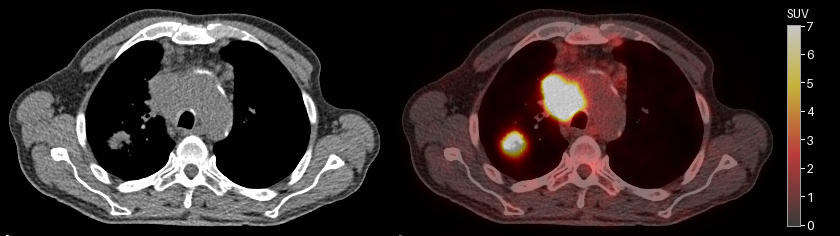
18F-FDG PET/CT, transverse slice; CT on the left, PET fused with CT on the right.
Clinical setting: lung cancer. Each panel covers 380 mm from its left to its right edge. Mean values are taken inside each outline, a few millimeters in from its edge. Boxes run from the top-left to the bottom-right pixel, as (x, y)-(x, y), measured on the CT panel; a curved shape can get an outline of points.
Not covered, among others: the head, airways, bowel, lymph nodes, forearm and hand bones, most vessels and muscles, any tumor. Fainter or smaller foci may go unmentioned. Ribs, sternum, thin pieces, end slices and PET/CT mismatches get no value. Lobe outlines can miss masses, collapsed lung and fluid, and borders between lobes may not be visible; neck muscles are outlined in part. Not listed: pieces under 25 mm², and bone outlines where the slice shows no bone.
The slice passes through the chest.
[{"structure": "left lower lobe", "location": "(220, 170)-(276, 188)"}, {"structure": "left upper lobe", "location": "(214, 41)-(308, 180)", "uptake": "SUVmean 0.4"}, {"structure": "right upper lobe", "location": "(86, 41)-(173, 178)", "uptake": "SUVmean 0.4"}, {"structure": "aorta", "location": "(189, 72)-(231, 138)", "uptake": "SUVmean 1.2"}, {"structure": "left deep back muscles", "location": "(194, 189)-(227, 209)", "uptake": "SUVmean 0.8"}, {"structure": "right deep back muscles", "location": "(152, 186)-(182, 208)", "uptake": "SUVmean 0.7"}, {"structure": "left scapula", "location": "outline (331, 155) (339, 157) (343, 164) (325, 170) (311, 188) (289, 197) (279, 207) (275, 216) (267, 213) (287, 196) (310, 186)"}, {"structure": "right scapula", "location": "outline (59, 147) (66, 151) (82, 181) (129, 212) (113, 214) (108, 201) (101, 194) (82, 184) (69, 163) (52, 157) (51, 150)"}, {"structure": "sternum", "location": "(172, 25)-(213, 43)"}, {"structure": "vertebrae (parts of two levels)", "location": "(179, 136)-(205, 151) and outline (179, 150) (194, 156) (205, 152) (205, 171) (218, 179) (225, 191) (217, 194) (204, 183) (189, 186) (181, 182) (156, 189) (160, 179) (176, 168) and (185, 190)-(191, 206)", "uptake": "SUVmean 1.3"}, {"structure": "right ribs", "location": "(114, 29)-(148, 58) and (77, 115)-(85, 146) and outline (171, 154) (174, 156) (172, 167) (154, 184) (131, 191) (120, 189) (122, 184) (157, 173) (166, 165) and (91, 164)-(110, 183)"}, {"structure": "left ribs", "location": "(243, 32)-(265, 48) and (303, 93)-(315, 121) and (289, 152)-(310, 183) and outline (212, 157) (218, 171) (233, 184) (246, 189) (270, 190) (275, 194) (260, 200) (242, 194) (235, 186) (227, 189) (209, 170) (209, 160)"}]
There is a focus of increased uptake in the chest, right of the midline, next to the right upper lobe and the aorta (peak above SUV 7, the top of the scale), at (146, 73)-(193, 123). A focus of increased uptake lies in the right lung field, in or next to the right upper lobe, at (106, 128)-(135, 159); peak above SUV 7, the top of the scale.